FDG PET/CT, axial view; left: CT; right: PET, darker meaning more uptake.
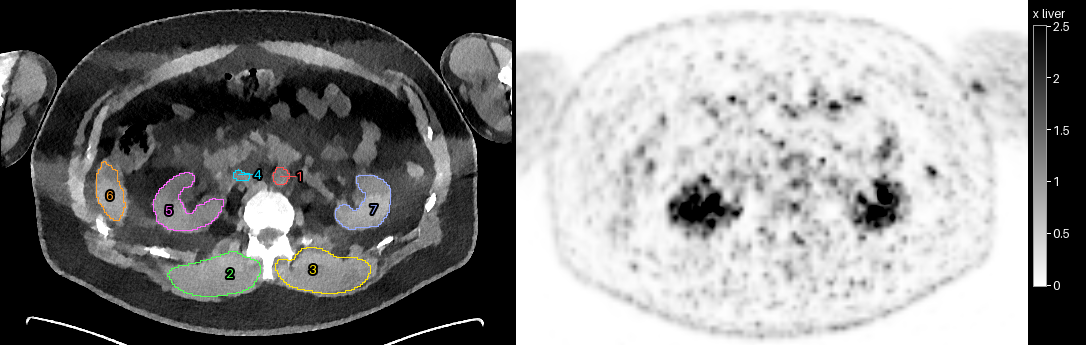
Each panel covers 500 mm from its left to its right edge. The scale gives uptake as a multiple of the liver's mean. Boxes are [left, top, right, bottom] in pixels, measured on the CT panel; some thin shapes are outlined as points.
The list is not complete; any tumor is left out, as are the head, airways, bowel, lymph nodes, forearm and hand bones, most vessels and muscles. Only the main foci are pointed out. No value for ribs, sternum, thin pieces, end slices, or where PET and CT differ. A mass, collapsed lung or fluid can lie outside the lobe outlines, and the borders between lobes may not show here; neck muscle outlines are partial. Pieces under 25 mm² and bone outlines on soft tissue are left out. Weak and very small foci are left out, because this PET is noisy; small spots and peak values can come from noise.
Abdominal level.
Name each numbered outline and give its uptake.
1: aorta, about 0.8 x liver
2: right paraspinal muscles, about 0.2 x liver
3: left paraspinal muscles, about 0.3 x liver
4: IVC
5: right kidney, about 2.2 x liver
6: liver
7: left kidney, about 2.4 x liver
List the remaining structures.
Pancreas: [229, 141, 252, 157]
Left psoas muscle: [297, 211, 300, 222]
Vertebrae (parts of two levels): [244, 193, 292, 258] and [244, 235, 257, 257] and [299, 239, 312, 244] and [253, 242, 283, 278]; about 0.7 x liver
Right ribs: [97, 217, 106, 236] and [151, 247, 168, 256]
Left ribs: [428, 126, 431, 139] and [426, 194, 434, 210] and [377, 237, 393, 247]
Increased uptake in or close to the left kidney lies at [339, 217, 345, 222] and [342, 181, 381, 227]; brightest of these: peak above the display maximum of 2.5 x liver. On PET there is increased uptake at [154, 186, 211, 228], [186, 176, 192, 182] and [215, 211, 222, 215], in or next to the right kidney (brightest of these: peak above the display maximum of 2.5 x liver).